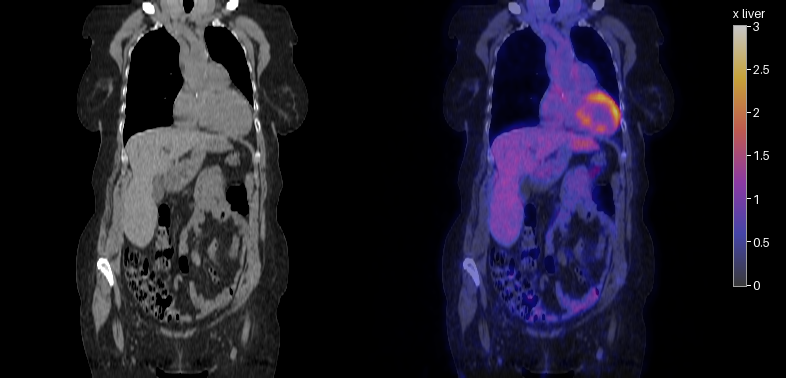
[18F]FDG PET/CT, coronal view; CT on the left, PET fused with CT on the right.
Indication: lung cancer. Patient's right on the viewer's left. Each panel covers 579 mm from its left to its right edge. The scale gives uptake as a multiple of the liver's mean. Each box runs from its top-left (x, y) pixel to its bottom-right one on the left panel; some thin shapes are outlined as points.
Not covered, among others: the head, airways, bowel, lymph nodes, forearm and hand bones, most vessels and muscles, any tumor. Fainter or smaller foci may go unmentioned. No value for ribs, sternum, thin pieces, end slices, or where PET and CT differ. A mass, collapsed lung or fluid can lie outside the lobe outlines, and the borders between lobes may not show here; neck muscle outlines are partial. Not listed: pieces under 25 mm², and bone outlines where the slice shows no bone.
The plane lies in the front part of the trunk.
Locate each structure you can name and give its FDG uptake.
| Structure | Location | Uptake |
|---|---|---|
| gallbladder | (152, 175) to (164, 202) | mean uptake 0.3 times the liver's |
| liver | (124, 128) to (217, 249) | here 1.0 times the whole liver's mean |
| right lower lobe | (124, 116) to (170, 143) | mean uptake 0.2 times the liver's |
| right middle lobe | (125, 87) to (179, 121) | mean uptake 0.2 times the liver's |
| left upper lobe | (205, 28) to (251, 96) | mean uptake 0.2 times the liver's |
| right upper lobe | (128, 28) to (181, 93) | mean uptake 0.2 times the liver's |
| stomach | outline (212, 137) (225, 137) (227, 143) (231, 144) (231, 149) (226, 149) (225, 152) (206, 152) (201, 162) (201, 168) (198, 169) (192, 180) (188, 180) (184, 184) (183, 190) (168, 190) (166, 183) (168, 175) (184, 159) (191, 158) (193, 147) (198, 147) (202, 141) (211, 141) | mean uptake 1.1 times the liver's |
| left thyroid lobe | (186, 0) to (202, 21) | - |
| right thyroid lobe | (172, 0) to (185, 21) | - |
| myocardium | outline (218, 91) (235, 91) (245, 100) (249, 106) (252, 119) (250, 130) (247, 133) (235, 133) (233, 136) (232, 133) (223, 133) (222, 130) (215, 130) (214, 127) (211, 127) (205, 106) (206, 103) (213, 102) | mean uptake 1.6 times the liver's |
| right atrium | (172, 87) to (201, 127) | mean uptake 0.9 times the liver's |
| left ventricle | (218, 100) to (247, 130) and (207, 97) to (213, 102) | mean uptake 1.1 times the liver's |
| right ventricle | (197, 106) to (210, 127) | - |
| aorta | (185, 47) to (208, 93) | mean uptake 0.8 times the liver's |
| portal and splenic vein | (166, 147) to (170, 149) | - |
| main pulmonary artery | (206, 62) to (228, 93) | mean uptake 0.8 times the liver's |
| right iliopsoas | (115, 287) to (118, 302) | - |
| right ilium | (97, 259) to (113, 283) | mean uptake 0.5 times the liver's |
| left clavicle | (228, 0) to (236, 8) | - |
| right clavicle | (143, 3) to (154, 15) | - |
| right ribs | (152, 25) to (160, 30) and (136, 37) to (141, 40) and (129, 47) to (132, 55) and (125, 69) to (128, 77) and (123, 87) to (126, 96) and (122, 103) to (124, 111) and (119, 122) to (124, 133) and (122, 150) to (125, 158) | - |
| left ribs | (213, 22) to (222, 27) and (232, 31) to (236, 36) and (243, 47) to (245, 52) and (248, 62) to (251, 71) and (252, 81) to (255, 90) and (254, 103) to (257, 108) and (255, 119) to (259, 130) | - |